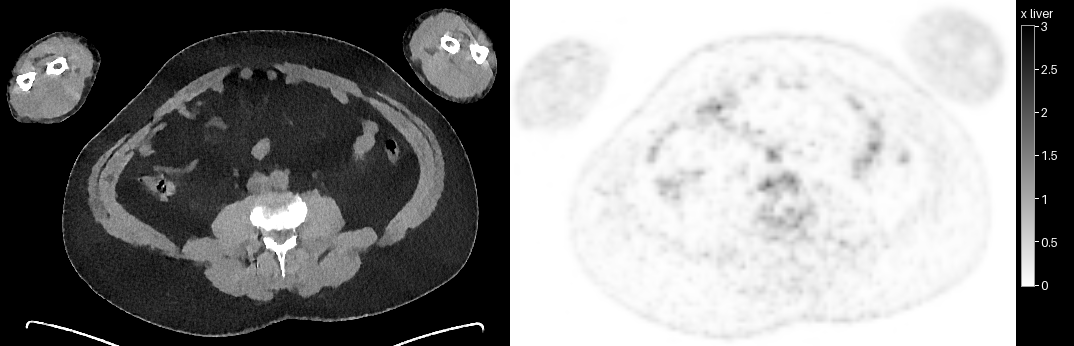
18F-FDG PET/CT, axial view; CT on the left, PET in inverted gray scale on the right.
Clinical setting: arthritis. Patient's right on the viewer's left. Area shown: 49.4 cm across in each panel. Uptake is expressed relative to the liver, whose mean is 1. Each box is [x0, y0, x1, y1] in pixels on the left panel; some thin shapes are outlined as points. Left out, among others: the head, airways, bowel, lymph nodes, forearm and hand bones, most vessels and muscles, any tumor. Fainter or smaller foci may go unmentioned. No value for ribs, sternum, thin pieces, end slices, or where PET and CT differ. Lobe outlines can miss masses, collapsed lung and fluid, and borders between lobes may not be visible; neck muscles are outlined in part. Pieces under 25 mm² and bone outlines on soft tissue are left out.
Abdomen.
[{"structure": "inferior vena cava", "location": "[249, 175, 268, 188]"}, {"structure": "left deep back muscles", "location": "[288, 247, 354, 292]", "uptake": "mean uptake 0.2 times the liver's"}, {"structure": "right deep back muscles", "location": "[209, 251, 279, 298]", "uptake": "mean uptake 0.2 times the liver's"}, {"structure": "left psoas", "location": "[306, 194, 340, 235]", "uptake": "mean uptake 0.2 times the liver's"}, {"structure": "right psoas", "location": "[215, 202, 251, 242]", "uptake": "mean uptake 0.2 times the liver's"}, {"structure": "vertebra", "location": "[252, 205, 306, 229] and outline 293,238 295,239 294,246 284,253 284,278 278,256 267,247 265,239 283,245 288,239"}]